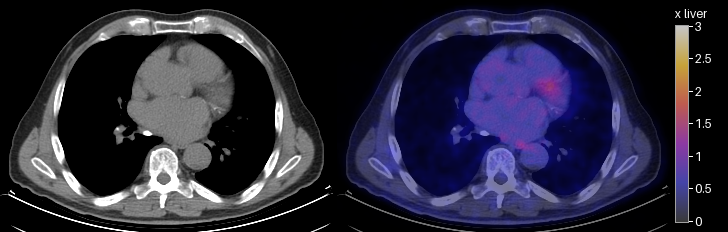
18F-FDG PET/CT, axial view; CT on the left, PET fused with CT on the right.
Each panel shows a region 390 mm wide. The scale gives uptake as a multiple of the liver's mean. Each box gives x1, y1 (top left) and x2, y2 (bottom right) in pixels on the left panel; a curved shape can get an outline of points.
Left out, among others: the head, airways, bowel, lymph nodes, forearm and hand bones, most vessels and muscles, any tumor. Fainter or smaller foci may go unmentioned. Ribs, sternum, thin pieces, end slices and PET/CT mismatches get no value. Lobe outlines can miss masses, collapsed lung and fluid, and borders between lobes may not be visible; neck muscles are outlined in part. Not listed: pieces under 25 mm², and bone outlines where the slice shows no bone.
The slice passes through the chest.
Left lower lobe x1=196 y1=133 x2=269 y2=195: mean uptake 0.3 times the liver's. Right lower lobe x1=59 y1=120 x2=160 y2=195 and x1=122 y1=119 x2=132 y2=124: mean uptake 0.3 times the liver's. Right middle lobe x1=59 y1=55 x2=137 y2=123: mean uptake 0.2 times the liver's. The left upper lobe is at x1=197 y1=34 x2=274 y2=153, mean uptake 0.3 times the liver's. The right upper lobe is at x1=83 y1=36 x2=160 y2=64. Myocardium at x1=206 y1=83 x2=233 y2=109. The left atrium is at x1=144 y1=99 x2=207 y2=137, mean uptake 0.7 times the liver's. Right atrium: x1=136 y1=56 x2=156 y2=85. Right ventricle x1=177 y1=45 x2=221 y2=82: mean uptake 0.7 times the liver's. Aorta, x1=144 y1=63 x2=182 y2=94 and x1=183 y1=143 x2=210 y2=170, mean uptake 0.7 times the liver's. Left deep back muscles, x1=168 y1=193 x2=207 y2=213, mean uptake 0.3 times the liver's. The right deep back muscles are at x1=125 y1=193 x2=158 y2=212, mean uptake 0.3 times the liver's. Left scapula: x1=277 y1=156 x2=300 y2=176. Right scapula at x1=32 y1=158 x2=54 y2=177. Sternum: x1=154 y1=21 x2=192 y2=32. Vertebrae (parts of two levels) x1=135 y1=148 x2=191 y2=198 and x1=160 y1=193 x2=166 y2=206: mean uptake 0.6 times the liver's. Right ribs at x1=54 y1=83 x2=63 y2=114 and x1=52 y1=136 x2=64 y2=162 and x1=63 y1=173 x2=79 y2=193 and x1=131 y1=186 x2=136 y2=191 and x1=96 y1=192 x2=128 y2=205. The left ribs are at x1=237 y1=36 x2=259 y2=58 and x1=275 y1=102 x2=282 y2=132 and x1=264 y1=152 x2=278 y2=176 and outline 190,180 214,194 220,201 214,201 200,194 189,185 and x1=239 y1=184 x2=261 y2=203.